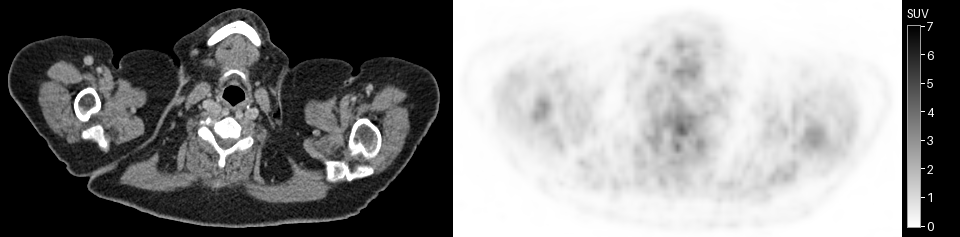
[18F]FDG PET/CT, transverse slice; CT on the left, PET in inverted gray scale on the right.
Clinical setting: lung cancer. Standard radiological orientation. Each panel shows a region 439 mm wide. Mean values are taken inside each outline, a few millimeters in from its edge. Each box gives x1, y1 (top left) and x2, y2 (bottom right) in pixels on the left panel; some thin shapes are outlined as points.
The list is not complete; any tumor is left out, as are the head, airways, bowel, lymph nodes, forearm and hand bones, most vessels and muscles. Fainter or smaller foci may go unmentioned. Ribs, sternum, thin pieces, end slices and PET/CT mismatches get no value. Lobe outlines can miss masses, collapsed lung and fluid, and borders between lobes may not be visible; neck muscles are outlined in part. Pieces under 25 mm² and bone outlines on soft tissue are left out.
Level of the middle cervical spine.
| Structure | Location | Uptake |
|---|---|---|
| left paraspinal muscles (part) | x1=228 y1=155 x2=248 y2=178 | mean SUV 1.4 |
| right paraspinal muscles (part) | x1=189 y1=153 x2=210 y2=172 | mean SUV 1.3 |
| left clavicle | x1=325 y1=161 x2=345 y2=179 | mean SUV 1.5 |
| right clavicle | x1=101 y1=139 x2=106 y2=146 | - |
| left humerus | x1=348 y1=119 x2=381 y2=159 | mean SUV 2.1 |
| right humerus | x1=74 y1=88 x2=100 y2=121 | mean SUV 2.0 |
| left scapula | x1=345 y1=157 x2=372 y2=180 | - |
| right scapula | x1=82 y1=126 x2=103 y2=144 | - |
| cervical vertebrae (parts of two levels) | x1=201 y1=118 x2=211 y2=123 and x1=215 y1=118 x2=240 y2=136 and outline 201,127 209,130 215,145 221,150 231,149 239,141 249,137 252,138 251,146 233,149 223,158 223,166 219,166 219,154 215,146 198,134 198,129 | mean SUV 3.4 |